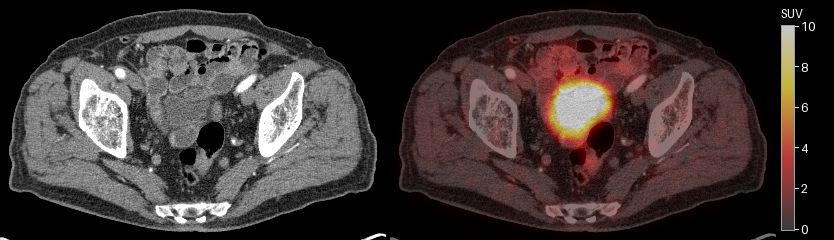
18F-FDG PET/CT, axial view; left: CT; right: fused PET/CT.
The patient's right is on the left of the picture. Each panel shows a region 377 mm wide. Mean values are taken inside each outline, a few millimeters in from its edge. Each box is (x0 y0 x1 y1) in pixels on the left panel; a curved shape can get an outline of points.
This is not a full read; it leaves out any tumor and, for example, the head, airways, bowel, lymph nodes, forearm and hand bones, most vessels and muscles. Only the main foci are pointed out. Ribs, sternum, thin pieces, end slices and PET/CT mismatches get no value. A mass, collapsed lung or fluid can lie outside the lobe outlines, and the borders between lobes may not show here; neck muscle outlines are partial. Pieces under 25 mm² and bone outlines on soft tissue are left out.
The slice passes through the pelvis.
On this slice:
- Bladder: (165 97 208 125); peak above the display maximum of SUV 10
- Left external iliac artery: (237 73 256 90)
- Right external iliac or femoral artery: (114 67 124 78)
- Left external iliac vein: (242 90 253 104)
- Right external iliac or femoral vein: (126 73 141 89)
- Left gluteus maximus: outline 343,159 351,160 350,169 333,180 277,193 245,212 235,210 246,191 274,171 308,162; mean SUV 0.8
- Right gluteus maximus: outline 29,150 41,151 52,159 81,160 93,165 141,194 151,213 143,215 87,190 38,178 29,167; mean SUV 0.6
- Left gluteus medius: (274 82 358 166); mean SUV 0.9
- Right gluteus medius: (25 91 74 158); mean SUV 0.8
- Left gluteus minimus: outline 316,77 324,84 321,115 315,126 288,144 289,137 308,112 309,84; mean SUV 0.7
- Right gluteus minimus: outline 57,85 64,91 68,113 91,144 69,135 55,118 51,94; mean SUV 0.7
- Left iliopsoas muscle: (254 60 310 106); mean SUV 0.7
- Right iliopsoas muscle: (72 62 124 95); mean SUV 0.8
- Left iliac bone: (259 73 304 156); mean SUV 1.1
- Right iliac bone and acetabulum: (78 79 127 156); mean SUV 0.8
- Sacrum: (155 202 228 223); mean SUV 0.8
On PET there is increased uptake at (158 74 222 143), in or next to the bladder (peak above the display maximum of SUV 10).